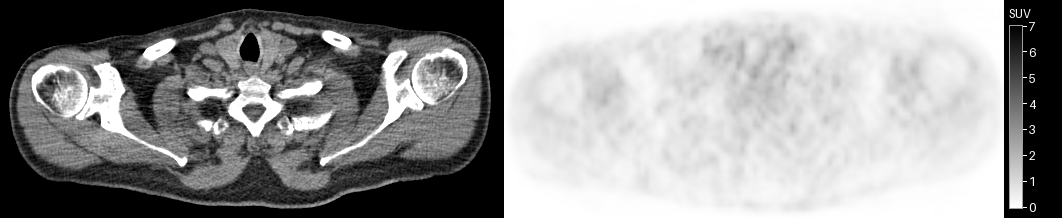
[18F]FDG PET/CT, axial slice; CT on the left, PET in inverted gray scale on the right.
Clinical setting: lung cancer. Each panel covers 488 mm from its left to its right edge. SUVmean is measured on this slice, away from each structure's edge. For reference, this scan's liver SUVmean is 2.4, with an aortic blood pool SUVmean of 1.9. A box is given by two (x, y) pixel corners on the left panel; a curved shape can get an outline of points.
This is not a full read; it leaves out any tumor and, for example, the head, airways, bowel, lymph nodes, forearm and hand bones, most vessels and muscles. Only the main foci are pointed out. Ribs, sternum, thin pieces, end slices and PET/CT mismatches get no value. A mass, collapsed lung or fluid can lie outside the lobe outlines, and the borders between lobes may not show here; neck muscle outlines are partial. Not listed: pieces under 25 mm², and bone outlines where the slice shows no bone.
Level of the thoracic inlet.
Outlined structures:
Left thyroid lobe: (262, 32)-(277, 69); SUVmean about 1.2, below the liver
Right thyroid lobe: (220, 42)-(239, 68); SUVmean about 1.6, below the liver
Left deep back muscles: (261, 124)-(289, 155); SUVmean about 0.9
Right deep back muscles: (218, 122)-(248, 157); SUVmean about 1.1
Left clavicle: (322, 31)-(351, 49); SUVmean about 0.7
Right clavicle: (143, 39)-(175, 60); SUVmean about 0.7
Left humerus: (411, 49)-(466, 104); SUVmean about 0.6
Right humerus: (32, 65)-(88, 116); SUVmean about 0.6
Left scapula: outline (402, 50) (406, 55) (395, 74) (398, 78) (410, 80) (423, 102) (422, 107) (405, 109) (364, 144) (322, 164) (323, 157) (358, 143) (383, 121) (388, 105) (382, 82) (383, 64) (391, 53); SUVmean about 1.1
Right scapula: outline (104, 63) (116, 70) (123, 85) (120, 102) (125, 127) (139, 139) (185, 158) (182, 165) (167, 154) (105, 129) (97, 113) (84, 119) (76, 117) (87, 100) (89, 88) (96, 87) (101, 81) (93, 65); SUVmean about 1.2
Vertebrae (parts of three levels): (238, 77)-(269, 92) and (227, 94)-(283, 136) and (278, 117)-(292, 133) and (215, 119)-(227, 133); SUVmean about 1.5
Right ribs: (189, 88)-(232, 100) and (199, 121)-(215, 129)
Left ribs: (278, 82)-(320, 97) and (291, 113)-(331, 129)